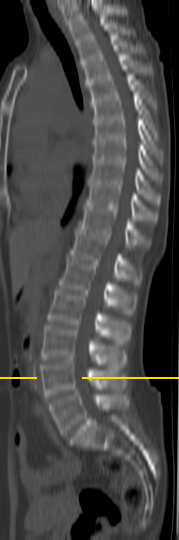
The yellow line on this side view shows where the following axial slice lies.
The line crosses the L4 vertebral body.
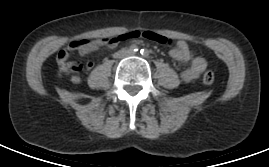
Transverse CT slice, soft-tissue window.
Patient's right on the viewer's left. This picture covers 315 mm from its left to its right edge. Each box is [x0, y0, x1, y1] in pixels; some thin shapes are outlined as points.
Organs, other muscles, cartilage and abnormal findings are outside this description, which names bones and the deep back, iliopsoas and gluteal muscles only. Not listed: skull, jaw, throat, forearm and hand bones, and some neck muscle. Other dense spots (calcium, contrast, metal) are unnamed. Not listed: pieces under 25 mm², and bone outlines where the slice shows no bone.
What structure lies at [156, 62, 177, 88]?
Left psoas.
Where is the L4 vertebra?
At [113, 57, 158, 128].
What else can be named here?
Right deep back muscles: [77, 100, 127, 135]
Right psoas: [88, 60, 111, 88]
Left deep back muscles: [138, 101, 186, 137]